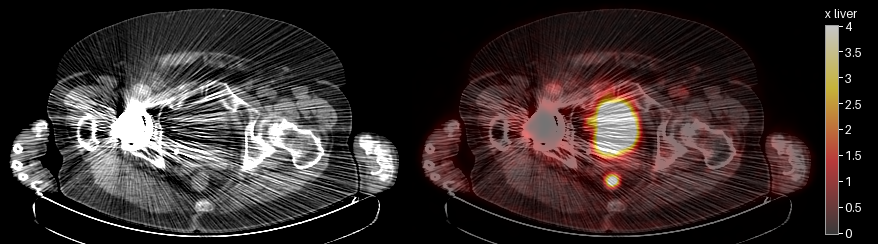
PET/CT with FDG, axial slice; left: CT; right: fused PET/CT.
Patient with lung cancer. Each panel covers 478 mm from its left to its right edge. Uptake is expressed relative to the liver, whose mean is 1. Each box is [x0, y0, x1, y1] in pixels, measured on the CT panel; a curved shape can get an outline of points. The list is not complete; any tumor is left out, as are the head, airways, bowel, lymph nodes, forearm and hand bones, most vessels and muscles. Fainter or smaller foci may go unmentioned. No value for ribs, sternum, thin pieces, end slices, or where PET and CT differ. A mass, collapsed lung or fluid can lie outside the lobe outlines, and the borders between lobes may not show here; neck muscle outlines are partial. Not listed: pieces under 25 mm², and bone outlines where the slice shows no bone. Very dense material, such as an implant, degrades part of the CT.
Pelvis.
Bladder [182, 108, 224, 125]: peak above the display maximum of 4 x liver. Left femoral artery: [269, 91, 276, 98]. The right femoral artery is at [134, 84, 141, 92]. Left femoral vein at [257, 87, 268, 97]. Right femoral vein at [141, 86, 150, 95]. Left gluteus maximus [224, 172, 311, 210]: about 0.3 x liver. Right gluteus maximus, [87, 156, 177, 212], about 0.3 x liver. Left iliopsoas muscle [275, 99, 299, 121]: about 0.2 x liver. Left acetabulum and ischium [241, 122, 274, 171]: about 0.5 x liver. Left pubis at [212, 84, 245, 110]. Right pelvic bone, outline 180,85 185,85 192,91 177,106 171,108 158,105 148,111 161,131 163,167 157,167 123,150 121,146 124,143 131,144 146,129 143,116 127,112 126,105 131,98 143,90 155,96 170,92, about 0.7 x liver. Coccyx or lowest sacrum at [196, 201, 209, 210]. Left femur, [259, 118, 323, 169], about 0.3 x liver. The right femur is at [109, 110, 144, 142] and [78, 120, 99, 151], about 0.2 x liver.
Increased uptake in or close to the bladder lies at [175, 95, 227, 157]; peak above the display maximum of 4 x liver.
There is increased uptake outside the named organs at [193, 174, 206, 186] (peak above the display maximum of 4 x liver). Uptake is also increased at [195, 151, 216, 157] (up to 3.4 x liver).